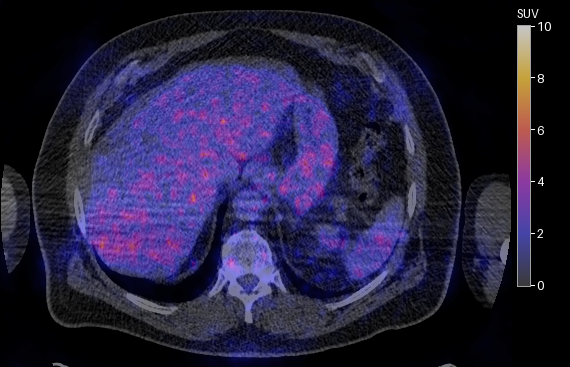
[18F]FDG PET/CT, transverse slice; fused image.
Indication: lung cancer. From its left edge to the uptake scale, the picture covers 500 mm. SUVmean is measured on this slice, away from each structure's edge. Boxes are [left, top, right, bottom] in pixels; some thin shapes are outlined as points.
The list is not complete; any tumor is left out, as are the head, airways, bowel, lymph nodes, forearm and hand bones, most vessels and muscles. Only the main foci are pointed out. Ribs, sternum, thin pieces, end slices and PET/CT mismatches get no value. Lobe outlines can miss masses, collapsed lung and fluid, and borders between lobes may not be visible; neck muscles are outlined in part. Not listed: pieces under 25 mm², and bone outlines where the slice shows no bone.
Level of the lung bases and upper abdomen.
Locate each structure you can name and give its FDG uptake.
| Structure | Location | Uptake |
|---|---|---|
| left adrenal | [289, 215, 294, 222] | - |
| liver | [84, 57, 303, 277] | mean SUV 2.4 |
| lower lobe of the left lung | outline 284,266 301,282 330,295 312,296 304,292 294,284 | - |
| lower lobe of the right lung | outline 224,202 216,268 211,281 193,298 185,301 147,298 121,287 101,267 100,262 107,269 126,277 177,285 193,275 211,251 218,211 | mean SUV 0.3, well below the liver |
| spleen | [340, 194, 404, 279] and [312, 225, 337, 248] | mean SUV 2.1, similar to the liver |
| stomach with its contents | [261, 86, 337, 211] | mean SUV 2.6; in or next to it: SUV up to 4.9 here |
| aorta | [232, 192, 263, 211] | mean SUV 2.0, below the liver |
| IVC | [212, 169, 231, 182] | - |
| portal or splenic vein | [338, 209, 347, 221] | - |
| left paraspinal muscles | [255, 297, 317, 333] | mean SUV 0.3 |
| right paraspinal muscles | [180, 297, 242, 334] | mean SUV 0.3 |
| vertebrae (parts of two levels) | [223, 229, 273, 291] and outline 229,292 248,295 256,295 258,292 268,293 258,296 251,303 251,322 248,322 244,319 246,306 237,296 | mean SUV 1.6 |
| right ribs | [84, 112, 97, 144] and [75, 191, 85, 236] and [210, 270, 226, 294] and outline 127,294 134,295 138,299 154,305 173,306 174,308 176,306 177,308 171,313 149,310 135,304 127,298 | - |
| left ribs | [406, 128, 413, 153] and [408, 185, 414, 217] and [271, 271, 284, 290] and outline 383,272 385,272 384,277 359,298 336,308 326,307 328,303 333,305 348,299 352,294 373,282 | - |